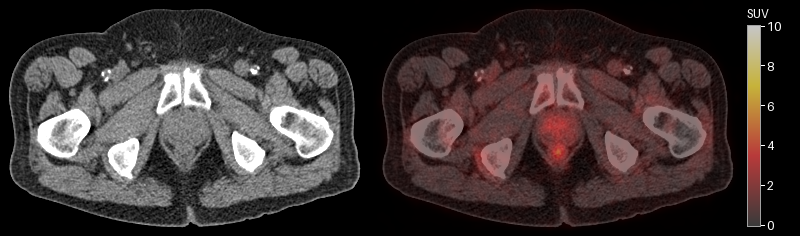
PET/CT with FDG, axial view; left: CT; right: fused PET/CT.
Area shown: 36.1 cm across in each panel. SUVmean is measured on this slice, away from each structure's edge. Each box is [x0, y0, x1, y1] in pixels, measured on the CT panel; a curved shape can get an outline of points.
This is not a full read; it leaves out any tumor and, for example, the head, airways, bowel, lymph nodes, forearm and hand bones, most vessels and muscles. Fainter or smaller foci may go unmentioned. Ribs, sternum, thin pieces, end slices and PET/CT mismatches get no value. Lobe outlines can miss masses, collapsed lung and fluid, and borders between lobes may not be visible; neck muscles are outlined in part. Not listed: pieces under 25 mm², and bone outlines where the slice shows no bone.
Pelvis.
[{"structure": "left femoral artery", "location": "[250, 65, 259, 73]"}, {"structure": "left femoral vein", "location": "[233, 60, 248, 74]"}, {"structure": "left gluteus maximus", "location": "[203, 155, 336, 207]", "uptake": "SUVmean 0.7"}, {"structure": "right gluteus maximus", "location": "[33, 157, 169, 205]", "uptake": "SUVmean 0.7"}, {"structure": "left iliopsoas", "location": "[267, 74, 294, 100]", "uptake": "SUVmean 1.0"}, {"structure": "right iliopsoas", "location": "[78, 88, 94, 110]", "uptake": "SUVmean 1.1"}, {"structure": "left ischium", "location": "[232, 131, 263, 171]", "uptake": "SUVmean 0.9"}, {"structure": "left hip bone", "location": "[183, 68, 209, 110]", "uptake": "SUVmean 1.3"}, {"structure": "right ischium", "location": "[107, 138, 139, 177]", "uptake": "SUVmean 1.2"}, {"structure": "right pubic bone", "location": "[157, 72, 180, 114]", "uptake": "SUVmean 1.8"}, {"structure": "left femur", "location": "[269, 105, 332, 157]", "uptake": "SUVmean 0.6"}, {"structure": "right femur", "location": "[37, 109, 90, 157]", "uptake": "SUVmean 0.8"}]